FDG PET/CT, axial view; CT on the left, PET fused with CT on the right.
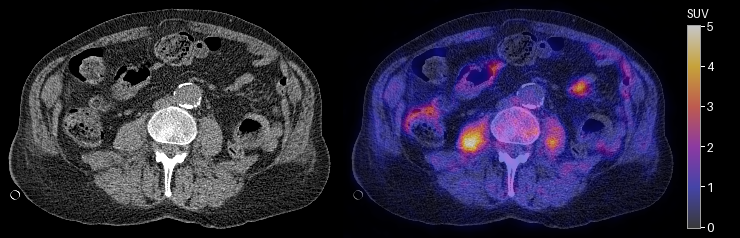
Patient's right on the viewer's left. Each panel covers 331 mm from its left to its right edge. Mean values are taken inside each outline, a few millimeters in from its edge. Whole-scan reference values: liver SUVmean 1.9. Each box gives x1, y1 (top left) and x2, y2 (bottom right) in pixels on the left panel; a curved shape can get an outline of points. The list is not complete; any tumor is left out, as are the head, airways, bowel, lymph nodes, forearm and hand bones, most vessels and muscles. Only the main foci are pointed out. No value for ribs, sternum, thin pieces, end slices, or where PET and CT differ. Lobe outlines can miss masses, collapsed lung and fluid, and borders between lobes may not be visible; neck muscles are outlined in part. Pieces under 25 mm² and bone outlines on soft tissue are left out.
Abdominal level.
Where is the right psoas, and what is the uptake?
At x1=114 y1=118 x2=145 y2=151; SUVmean 2.5 away from the focus.
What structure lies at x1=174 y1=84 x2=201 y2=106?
Aorta, SUVmean 1.2, below the liver.
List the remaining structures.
Left psoas: x1=200 y1=119 x2=221 y2=155; SUVmean 2.4
Left deep back muscles: x1=174 y1=165 x2=235 y2=207; SUVmean 1.0
Inferior vena cava: x1=159 y1=99 x2=167 y2=104
Right deep back muscles: x1=99 y1=162 x2=161 y2=204; SUVmean 0.9
Vertebra: x1=148 y1=107 x2=196 y2=144 and outline 156,153 162,153 168,159 184,155 182,161 177,161 171,168 168,182 170,195 165,194 165,167 162,161 156,160; SUVmean 1.9
A focus of increased uptake lies over the right psoas, at x1=121 y1=136 x2=135 y2=148; peak above SUV 5, the top of the scale.